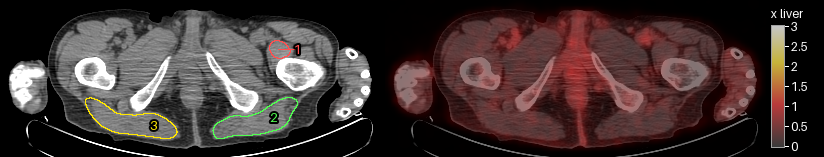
18F-FDG PET/CT, axial slice; left: CT; right: fused PET/CT.
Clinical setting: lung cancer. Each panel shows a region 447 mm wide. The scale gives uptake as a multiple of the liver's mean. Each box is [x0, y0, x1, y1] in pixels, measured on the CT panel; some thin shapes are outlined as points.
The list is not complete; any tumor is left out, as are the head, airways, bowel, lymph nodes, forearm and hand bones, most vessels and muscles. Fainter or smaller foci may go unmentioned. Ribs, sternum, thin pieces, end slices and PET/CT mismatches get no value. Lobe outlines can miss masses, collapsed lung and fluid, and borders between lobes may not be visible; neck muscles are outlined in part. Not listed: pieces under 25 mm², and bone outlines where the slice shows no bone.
Pelvis.
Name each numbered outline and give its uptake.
1: left iliopsoas, mean uptake 0.3 times the liver's
2: left gluteus maximus, mean uptake 0.3 times the liver's
3: right gluteus maximus, mean uptake 0.3 times the liver's
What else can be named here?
Left inferior pubic (ischiopubic) ramus and ischium: outline 206,52 213,57 230,81 256,93 257,101 249,111 244,112 232,105 228,92 216,78 204,55; mean uptake 0.5 times the liver's
Right inferior pubic (ischiopubic) ramus and ischium: outline 168,57 166,70 150,100 142,109 136,111 130,99 152,80; mean uptake 0.5 times the liver's
Left femur: [276, 57, 323, 90]; mean uptake 0.2 times the liver's
Right femur: [74, 57, 114, 89]; mean uptake 0.3 times the liver's